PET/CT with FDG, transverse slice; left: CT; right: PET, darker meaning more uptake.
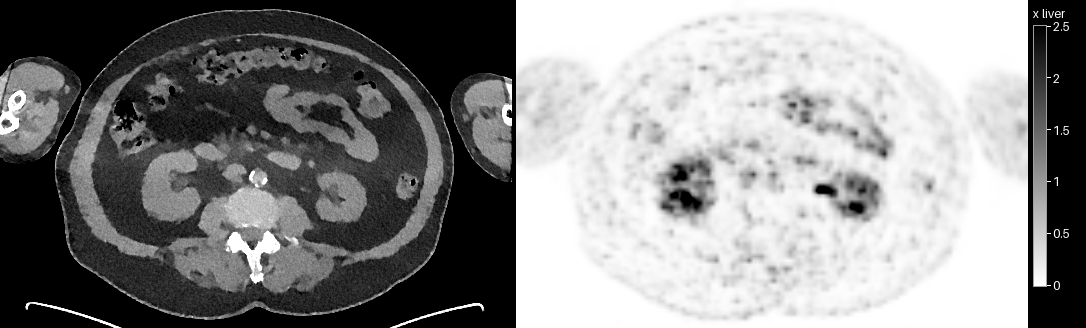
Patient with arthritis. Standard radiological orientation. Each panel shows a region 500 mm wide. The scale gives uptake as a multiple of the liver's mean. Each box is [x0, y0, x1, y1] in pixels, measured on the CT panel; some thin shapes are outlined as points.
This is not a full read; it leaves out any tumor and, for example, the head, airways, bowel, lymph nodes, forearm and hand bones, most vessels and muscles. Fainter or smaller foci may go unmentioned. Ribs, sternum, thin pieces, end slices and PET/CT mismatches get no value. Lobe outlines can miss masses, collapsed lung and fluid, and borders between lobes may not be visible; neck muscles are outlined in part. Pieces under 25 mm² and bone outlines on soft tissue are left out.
The slice passes through the abdomen.
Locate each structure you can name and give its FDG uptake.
Left kidney [316, 172, 366, 220]: mean uptake 1.4 times the liver's. Right kidney [141, 149, 198, 220]: mean uptake 1.6 times the liver's. Pancreas [221, 138, 252, 155]: mean uptake 0.8 times the liver's. Aorta [249, 169, 268, 185]: mean uptake 0.9 times the liver's. Inferior vena cava, [224, 164, 244, 181], mean uptake 0.9 times the liver's. Left deep back muscles [264, 245, 328, 289]: mean uptake 0.3 times the liver's. Right deep back muscles, [177, 247, 247, 289], mean uptake 0.3 times the liver's. Left psoas [280, 196, 308, 235]: mean uptake 0.2 times the liver's. Right psoas, [200, 199, 223, 235], mean uptake 0.1 times the liver's. Vertebrae (parts of two levels) [226, 232, 238, 251] and [264, 232, 280, 251] and [285, 236, 298, 243] and outline 239,239 252,252 262,241 271,245 271,252 262,252 258,258 261,265 260,280 253,281 250,278 252,272 244,252 233,252 233,244: mean uptake 0.4 times the liver's.
Increased uptake in or close to the left kidney lies at [300, 185, 318, 195], [333, 202, 347, 212] and [343, 188, 349, 192]; brightest of these: peak above 2.5 times the liver's mean, the top of the scale. Increased uptake in or close to the right kidney lies at [154, 190, 185, 209] and [156, 165, 170, 181]; brightest of these: peak above 2.5 times the liver's mean, the top of the scale.